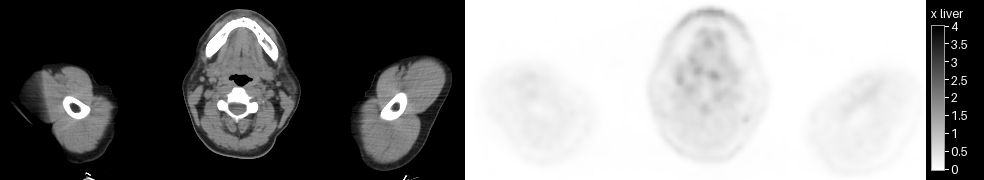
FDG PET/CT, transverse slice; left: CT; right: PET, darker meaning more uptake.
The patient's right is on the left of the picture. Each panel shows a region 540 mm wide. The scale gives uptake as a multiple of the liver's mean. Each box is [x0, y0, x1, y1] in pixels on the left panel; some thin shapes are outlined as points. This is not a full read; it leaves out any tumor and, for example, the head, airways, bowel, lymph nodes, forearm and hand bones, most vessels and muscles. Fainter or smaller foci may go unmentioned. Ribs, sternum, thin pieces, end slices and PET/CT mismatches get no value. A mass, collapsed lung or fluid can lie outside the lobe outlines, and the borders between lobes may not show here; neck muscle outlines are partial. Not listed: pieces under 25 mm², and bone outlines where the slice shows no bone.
Level of the upper cervical spine.
On this slice:
- Left humerus: [382, 92, 407, 119]; mean uptake 0.3 times the liver's
- Right humerus: [62, 96, 88, 118]; mean uptake 0.2 times the liver's
- Cervical vertebrae (parts of two levels): [232, 88, 244, 100] and [228, 94, 235, 102] and [237, 94, 256, 111] and [218, 100, 226, 109] and [223, 108, 231, 115] and [241, 109, 253, 117] and [232, 115, 240, 119]